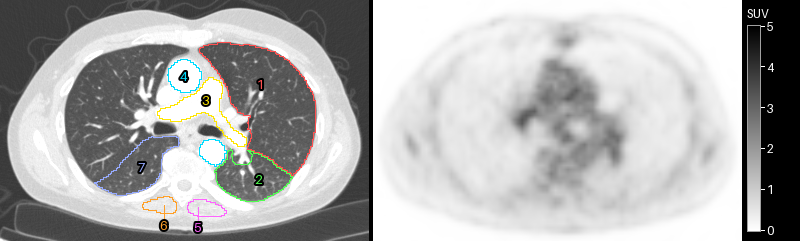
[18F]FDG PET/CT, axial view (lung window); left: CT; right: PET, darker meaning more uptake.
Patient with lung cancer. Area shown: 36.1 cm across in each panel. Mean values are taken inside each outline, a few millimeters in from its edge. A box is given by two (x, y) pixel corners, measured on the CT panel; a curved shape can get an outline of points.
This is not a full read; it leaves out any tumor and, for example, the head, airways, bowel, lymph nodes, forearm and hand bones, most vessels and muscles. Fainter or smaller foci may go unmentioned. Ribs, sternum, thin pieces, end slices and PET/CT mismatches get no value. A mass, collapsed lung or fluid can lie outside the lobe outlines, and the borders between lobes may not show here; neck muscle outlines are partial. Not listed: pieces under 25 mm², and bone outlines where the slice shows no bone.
The slice passes through the chest.
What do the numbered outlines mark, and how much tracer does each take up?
1: left upper lobe, SUVmean 0.5
2: left lower lobe, SUVmean 0.8
3: pulmonary artery, SUVmean 2.3
4: aorta, SUVmean 2.2
5: left deep back muscles, SUVmean 0.8
6: right deep back muscles, SUVmean 0.8
7: right lower lobe, SUVmean 0.6
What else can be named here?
Right upper lobe: (65, 44)-(187, 181); SUVmean 0.5
Left scapula: (310, 143)-(341, 184)
Right scapula: (33, 131)-(66, 183)
Sternum: (178, 30)-(208, 45)
Vertebrae (parts of two levels): (163, 150)-(175, 165) and (168, 177)-(200, 195) and (173, 194)-(190, 206)
Right ribs: (133, 36)-(142, 44) and (83, 51)-(101, 61) and (60, 79)-(72, 95) and (56, 113)-(64, 141) and (70, 160)-(93, 192) and outline (164, 173) (168, 177) (168, 183) (153, 194) (139, 200) (125, 200) (123, 198) (151, 188) (162, 179)
Left ribs: (268, 47)-(287, 56) and (305, 73)-(319, 92) and (316, 114)-(323, 143) and (285, 167)-(307, 195) and outline (210, 173) (213, 175) (212, 183) (217, 188) (249, 207) (240, 209) (228, 206) (202, 187) (200, 181)